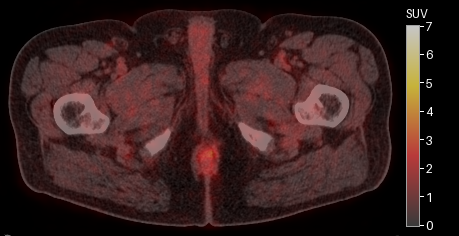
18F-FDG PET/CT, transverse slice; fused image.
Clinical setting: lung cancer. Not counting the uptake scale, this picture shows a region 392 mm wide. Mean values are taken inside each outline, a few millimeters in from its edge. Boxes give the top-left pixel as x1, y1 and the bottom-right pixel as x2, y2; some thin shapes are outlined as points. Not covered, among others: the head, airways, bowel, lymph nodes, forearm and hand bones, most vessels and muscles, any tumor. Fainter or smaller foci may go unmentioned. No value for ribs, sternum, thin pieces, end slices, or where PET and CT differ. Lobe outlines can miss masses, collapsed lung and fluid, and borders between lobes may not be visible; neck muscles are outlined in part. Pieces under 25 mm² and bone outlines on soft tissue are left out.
Pelvic level.
Left gluteus maximus, x1=248 y1=139 x2=363 y2=205, mean SUV 0.6. Right gluteus maximus, x1=47 y1=147 x2=166 y2=208, mean SUV 0.6. Left iliopsoas muscle at x1=302 y1=81 x2=307 y2=86. Left ischiopubic ramus and ischium x1=239 y1=121 x2=271 y2=151: mean SUV 1.0. Right ischiopubic ramus and ischium: x1=146 y1=129 x2=170 y2=153. Left femur x1=295 y1=84 x2=348 y2=127: mean SUV 0.8. The right femur is at x1=54 y1=93 x2=108 y2=134, mean SUV 0.7.